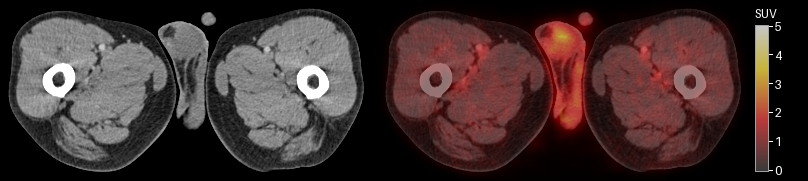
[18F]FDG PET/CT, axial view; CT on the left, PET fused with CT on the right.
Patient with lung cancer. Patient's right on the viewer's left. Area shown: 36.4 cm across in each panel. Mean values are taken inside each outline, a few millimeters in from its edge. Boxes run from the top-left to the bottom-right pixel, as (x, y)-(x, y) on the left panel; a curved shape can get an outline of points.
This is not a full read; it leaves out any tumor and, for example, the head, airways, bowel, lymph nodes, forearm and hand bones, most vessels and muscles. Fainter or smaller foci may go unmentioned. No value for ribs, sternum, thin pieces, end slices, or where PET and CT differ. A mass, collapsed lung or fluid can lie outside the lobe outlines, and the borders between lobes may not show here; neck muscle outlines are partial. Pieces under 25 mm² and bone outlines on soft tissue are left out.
Level of the upper thighs, below the pelvic bones.
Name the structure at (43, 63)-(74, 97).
Right femur, SUVmean about 0.6.
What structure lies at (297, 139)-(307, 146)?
Left gluteus maximus.
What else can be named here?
Left femur: (297, 65)-(328, 98); SUVmean about 0.6